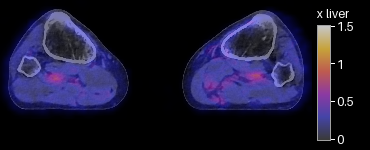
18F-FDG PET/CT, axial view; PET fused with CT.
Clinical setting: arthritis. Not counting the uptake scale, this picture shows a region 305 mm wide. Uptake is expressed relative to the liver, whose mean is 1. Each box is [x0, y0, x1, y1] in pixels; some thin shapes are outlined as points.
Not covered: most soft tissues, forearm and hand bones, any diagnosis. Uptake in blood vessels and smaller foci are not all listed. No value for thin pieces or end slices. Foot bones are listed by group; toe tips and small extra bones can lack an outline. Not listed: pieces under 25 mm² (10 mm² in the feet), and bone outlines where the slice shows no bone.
Lower legs.
| Structure | Location | Uptake |
|---|---|---|
| left fibula | [273, 63, 294, 85] | mean uptake 0.1 times the liver's |
| right fibula | [18, 57, 40, 76] | mean uptake 0.1 times the liver's |
| left tibia | [221, 13, 277, 61] | mean uptake 0.1 times the liver's |
| right tibia | [43, 11, 95, 62] | mean uptake 0.1 times the liver's |